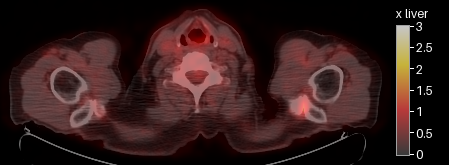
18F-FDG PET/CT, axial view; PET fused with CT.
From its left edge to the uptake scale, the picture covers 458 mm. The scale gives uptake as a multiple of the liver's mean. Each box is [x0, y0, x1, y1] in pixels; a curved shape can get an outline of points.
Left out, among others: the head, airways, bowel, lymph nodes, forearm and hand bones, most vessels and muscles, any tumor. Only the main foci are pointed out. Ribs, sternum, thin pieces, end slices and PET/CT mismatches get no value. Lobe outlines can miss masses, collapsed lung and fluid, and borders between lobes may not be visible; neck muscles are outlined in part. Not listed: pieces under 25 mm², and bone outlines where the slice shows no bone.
Level of the lower cervical spine.
[{"structure": "left deep back muscles (part)", "location": "[203, 87, 222, 109]", "uptake": "mean uptake 0.4 times the liver's"}, {"structure": "right deep back muscles (part)", "location": "[165, 87, 190, 111]", "uptake": "mean uptake 0.3 times the liver's"}, {"structure": "left clavicle", "location": "[290, 98, 302, 113]"}, {"structure": "right clavicle", "location": "[93, 101, 103, 115]"}, {"structure": "left humerus", "location": "[309, 65, 342, 103]", "uptake": "mean uptake 0.2 times the liver's"}, {"structure": "right humerus", "location": "[50, 66, 86, 104]", "uptake": "mean uptake 0.2 times the liver's"}, {"structure": "left scapula", "location": "[302, 95, 325, 122]", "uptake": "mean uptake 0.4 times the liver's"}, {"structure": "right scapula", "location": "[71, 96, 93, 126]", "uptake": "mean uptake 0.2 times the liver's"}, {"structure": "vertebrae (parts of three levels)", "location": "[185, 52, 206, 58] and outline 184,58 207,58 218,66 226,67 219,73 215,83 201,92 196,104 193,93 186,86 174,81 173,76 166,71 167,68 178,66 and [219, 77, 228, 84] and [163, 81, 168, 85]"}]